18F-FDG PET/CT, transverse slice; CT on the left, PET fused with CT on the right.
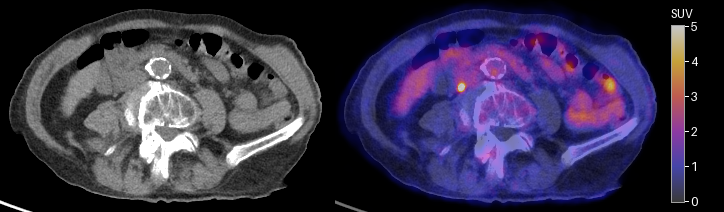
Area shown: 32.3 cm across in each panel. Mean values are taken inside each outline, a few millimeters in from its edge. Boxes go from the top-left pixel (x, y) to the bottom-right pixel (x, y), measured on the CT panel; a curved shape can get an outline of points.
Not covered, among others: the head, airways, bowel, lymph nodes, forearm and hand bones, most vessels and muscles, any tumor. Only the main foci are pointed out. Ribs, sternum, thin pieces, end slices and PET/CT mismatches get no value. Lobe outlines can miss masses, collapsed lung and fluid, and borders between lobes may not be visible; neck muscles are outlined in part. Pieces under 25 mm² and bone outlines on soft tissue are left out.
Lower abdomen, at the iliac crests.
Liver (61, 62) to (99, 115): SUVmean 2.3. Aorta (146, 56) to (171, 76): SUVmean 1.9, below the liver. Inferior vena cava at (121, 70) to (145, 86). The left deep back muscles are at (172, 153) to (222, 190), SUVmean 0.8. Right deep back muscles, (94, 150) to (153, 193), SUVmean 0.8. Left psoas (197, 91) to (224, 130): SUVmean 0.6. Right psoas, (86, 101) to (122, 133), SUVmean 0.7. Left ilium outline (300, 117) (303, 119) (301, 125) (289, 137) (234, 165) (228, 163) (227, 157) (234, 147) (275, 133): SUVmean 1.1. The vertebrae (parts of three levels) are at (139, 84) to (197, 176) and (125, 109) to (134, 124) and (187, 134) to (197, 145) and (146, 142) to (158, 161) and (105, 147) to (114, 154) and (152, 160) to (159, 173), SUVmean 1.4.
Focal uptake at the edge of the inferior vena cava, at (123, 83) to (129, 91): peak above SUV 5, the top of the scale.